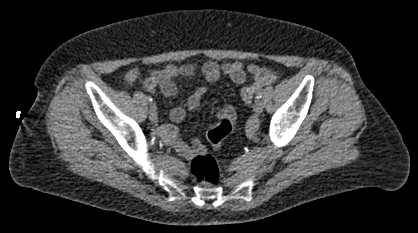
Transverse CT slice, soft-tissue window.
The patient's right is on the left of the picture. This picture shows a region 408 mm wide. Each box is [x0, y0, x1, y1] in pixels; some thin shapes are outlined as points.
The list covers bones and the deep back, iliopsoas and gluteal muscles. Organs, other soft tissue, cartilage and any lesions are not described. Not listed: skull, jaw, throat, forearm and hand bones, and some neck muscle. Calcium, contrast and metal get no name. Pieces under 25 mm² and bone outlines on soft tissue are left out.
Pelvis.
Left ilium at [269, 75, 313, 145]. Right ilium at outline 86,82 94,83 121,112 137,123 147,145 147,158 153,165 153,178 121,147 98,118. Sacrum at [191, 180, 253, 205] and [158, 174, 184, 201]. Left gluteus maximus: outline 345,140 356,151 351,161 298,179 267,201 259,204 254,201 254,192 286,166. Right gluteus maximus at outline 66,152 96,160 138,182 153,186 167,204 158,207 75,173 64,162. Left gluteus medius at [288, 82, 359, 158]. Right gluteus medius: [51, 92, 125, 165]. Left gluteus minimus at outline 323,80 331,83 324,110 310,130 298,136 314,102 315,89. Right gluteus minimus at outline 75,86 85,92 97,118 113,134 117,147 101,138 84,118 72,91. Left iliopsoas at outline 309,62 316,62 317,70 305,74 276,108 266,107 263,92. The right iliopsoas is at outline 86,72 93,72 112,88 144,95 147,100 144,116 132,119 120,110 94,82 86,78.